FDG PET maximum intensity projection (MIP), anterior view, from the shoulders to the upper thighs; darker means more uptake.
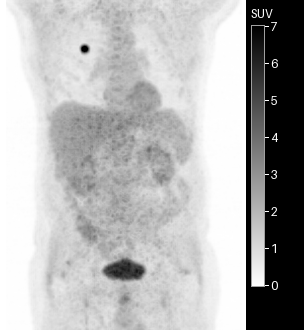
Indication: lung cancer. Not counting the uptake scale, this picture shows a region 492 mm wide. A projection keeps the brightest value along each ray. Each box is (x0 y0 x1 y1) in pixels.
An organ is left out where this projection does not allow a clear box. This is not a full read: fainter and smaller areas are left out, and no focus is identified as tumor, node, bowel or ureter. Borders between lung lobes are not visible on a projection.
Organs that stand out:
Heart: (101 68 164 113); peak SUV 3.2 in this picture
Liver: (48 102 153 183); projected value about SUV 2.5
Spleen: (139 108 190 167); projected value about SUV 2.0
Left kidney: (140 140 177 189); peak SUV 4.2 in this picture
Right kidney: (62 151 101 198); peak SUV 3.8 in this picture
Urinary bladder: (101 256 146 284); peak SUV 6.4 in this picture
A focus of increased uptake lies in the right lung field, in or next to the right upper lobe, at (80 44 89 54); peak above SUV 7, the top of the scale.